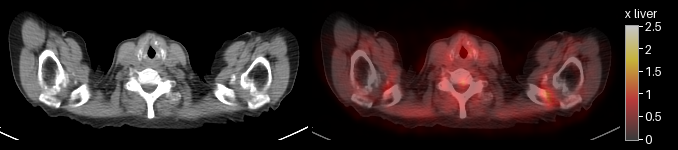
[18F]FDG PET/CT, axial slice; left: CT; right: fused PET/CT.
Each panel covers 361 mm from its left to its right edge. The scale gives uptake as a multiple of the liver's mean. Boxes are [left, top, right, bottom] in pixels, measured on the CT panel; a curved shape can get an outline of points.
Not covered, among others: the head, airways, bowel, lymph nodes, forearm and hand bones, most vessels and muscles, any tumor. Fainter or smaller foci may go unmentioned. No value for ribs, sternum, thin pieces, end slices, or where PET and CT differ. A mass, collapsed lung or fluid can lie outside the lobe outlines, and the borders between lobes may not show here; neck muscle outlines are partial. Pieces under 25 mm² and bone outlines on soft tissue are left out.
Lower neck and top of the chest.
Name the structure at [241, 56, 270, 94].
Left humerus, about 0.2 x liver.
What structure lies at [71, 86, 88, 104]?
Right clavicle.
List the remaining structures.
Vertebrae (parts of two levels): [137, 69, 156, 81] and outline 159,74 165,75 175,84 169,88 168,92 163,92 152,102 153,115 149,117 148,103 145,98 138,91 128,89 125,85 130,81 134,81 145,93 150,94 157,88 158,84 142,82 140,80 148,82
Left paraspinal muscles: [156, 96, 174, 115]; about 0.5 x liver
Right scapula: [40, 92, 59, 106]
Right paraspinal muscles: [122, 93, 143, 112]; about 0.6 x liver
Right humerus: [38, 50, 66, 94]; about 0.2 x liver
Left scapula: [249, 94, 268, 106]
Left clavicle: [217, 86, 234, 103]